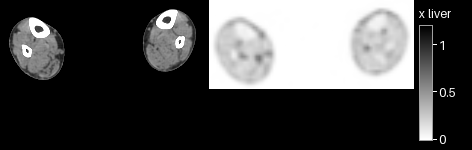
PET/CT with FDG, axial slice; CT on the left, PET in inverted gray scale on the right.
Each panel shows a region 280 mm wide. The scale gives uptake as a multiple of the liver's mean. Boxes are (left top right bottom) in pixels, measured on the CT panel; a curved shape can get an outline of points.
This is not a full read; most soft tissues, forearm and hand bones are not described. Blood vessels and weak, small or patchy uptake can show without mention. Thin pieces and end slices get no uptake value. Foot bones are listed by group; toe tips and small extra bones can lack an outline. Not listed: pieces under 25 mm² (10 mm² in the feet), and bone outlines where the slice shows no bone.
Lower legs.
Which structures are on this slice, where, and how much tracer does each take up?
| Structure | Location | Uptake |
|---|---|---|
| left fibula | (175 36 184 47) | - |
| right fibula | (22 44 31 57) | - |
| left tibia | (156 9 176 29) | mean uptake 0.1 times the liver's |
| right tibia | (29 18 49 38) | mean uptake 0.1 times the liver's |